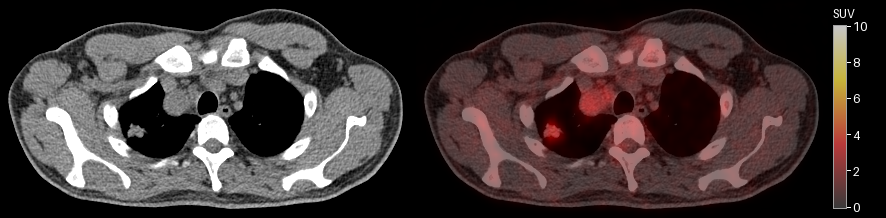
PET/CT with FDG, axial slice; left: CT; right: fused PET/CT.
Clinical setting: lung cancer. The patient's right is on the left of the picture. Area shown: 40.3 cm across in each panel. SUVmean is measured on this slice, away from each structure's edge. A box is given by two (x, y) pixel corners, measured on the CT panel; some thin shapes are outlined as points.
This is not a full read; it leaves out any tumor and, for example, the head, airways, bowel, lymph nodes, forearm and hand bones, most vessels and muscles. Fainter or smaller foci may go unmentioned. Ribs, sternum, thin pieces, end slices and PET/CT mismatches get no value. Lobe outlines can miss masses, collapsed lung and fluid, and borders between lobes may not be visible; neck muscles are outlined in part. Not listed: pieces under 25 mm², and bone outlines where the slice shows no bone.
Chest.
Structures:
Left upper lobe: (229, 72)-(302, 155); SUVmean 0.6
Right upper lobe: (120, 84)-(199, 157); SUVmean 0.6
Left deep back muscles: (220, 161)-(249, 186); SUVmean 0.7
Right deep back muscles: (173, 159)-(208, 184); SUVmean 0.7
Left clavicle: (220, 39)-(249, 66); SUVmean 2.1
Right clavicle: (154, 46)-(191, 72); SUVmean 1.7
Left scapula: outline (350, 116) (365, 117) (365, 122) (349, 129) (344, 146) (324, 165) (323, 176) (329, 182) (318, 186) (309, 179) (298, 179) (285, 188) (285, 176) (314, 167) (340, 147); SUVmean 1.1
Right scapula: outline (51, 107) (67, 112) (83, 146) (120, 171) (128, 180) (126, 186) (116, 171) (110, 167) (101, 168) (101, 163) (94, 159) (88, 159) (82, 165) (82, 186) (67, 180) (74, 162) (61, 126) (46, 116); SUVmean 1.5
Sternum: (199, 45)-(222, 62)
Vertebra: (198, 116)-(228, 144) and outline (197, 147) (202, 147) (212, 155) (223, 149) (231, 150) (232, 155) (217, 165) (219, 188) (213, 189) (207, 165) (193, 152); SUVmean 2.0
Right ribs: (130, 78)-(156, 98) and (104, 107)-(117, 126) and (110, 138)-(128, 155) and (154, 161)-(167, 166)
Left ribs: (260, 58)-(288, 80) and (304, 93)-(316, 117) and (283, 139)-(308, 158)
A focus of increased uptake lies in the right lung field, in or next to the right upper lobe, at (132, 123)-(142, 139); peak SUV 3.8 in this picture. A focus of increased uptake lies in the chest, right of the midline, next to the right upper lobe, at (166, 95)-(182, 111); peak SUV 3.6 in this picture. Focal uptake in the chest, right of the midline, at (187, 91)-(194, 100): peak SUV 3.4 in this picture.